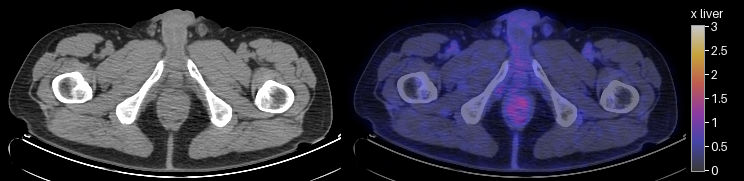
FDG PET/CT, axial view; left: CT; right: fused PET/CT.
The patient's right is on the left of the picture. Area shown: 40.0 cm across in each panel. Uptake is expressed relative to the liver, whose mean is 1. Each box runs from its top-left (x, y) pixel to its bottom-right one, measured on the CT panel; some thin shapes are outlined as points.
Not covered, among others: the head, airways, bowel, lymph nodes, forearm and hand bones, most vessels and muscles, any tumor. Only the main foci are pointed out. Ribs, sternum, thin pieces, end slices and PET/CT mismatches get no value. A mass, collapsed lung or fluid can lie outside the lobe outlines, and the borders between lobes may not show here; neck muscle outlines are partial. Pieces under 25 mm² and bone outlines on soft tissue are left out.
Pelvis.
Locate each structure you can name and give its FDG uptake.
Structures:
Left gluteus maximus: (190, 120) to (298, 158); mean uptake 0.2 times the liver's
Right gluteus maximus: (48, 109) to (150, 154); mean uptake 0.3 times the liver's
Left iliopsoas: (256, 68) to (270, 81)
Right iliopsoas: (80, 66) to (88, 74)
Left inferior pubic (ischiopubic) ramus and ischium: outline (187, 60) (196, 67) (208, 89) (231, 108) (231, 116) (224, 125) (218, 126) (212, 121) (209, 103) (193, 80); mean uptake 0.2 times the liver's
Right inferior pubic (ischiopubic) ramus and ischium: outline (160, 61) (163, 62) (162, 70) (143, 96) (133, 120) (128, 124) (122, 123) (116, 113) (117, 106) (141, 89); mean uptake 0.3 times the liver's
Left femur: (256, 80) to (294, 113); mean uptake 0.2 times the liver's
Right femur: (52, 71) to (91, 103); mean uptake 0.3 times the liver's